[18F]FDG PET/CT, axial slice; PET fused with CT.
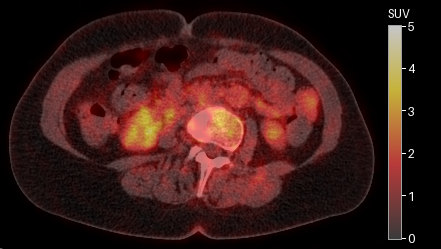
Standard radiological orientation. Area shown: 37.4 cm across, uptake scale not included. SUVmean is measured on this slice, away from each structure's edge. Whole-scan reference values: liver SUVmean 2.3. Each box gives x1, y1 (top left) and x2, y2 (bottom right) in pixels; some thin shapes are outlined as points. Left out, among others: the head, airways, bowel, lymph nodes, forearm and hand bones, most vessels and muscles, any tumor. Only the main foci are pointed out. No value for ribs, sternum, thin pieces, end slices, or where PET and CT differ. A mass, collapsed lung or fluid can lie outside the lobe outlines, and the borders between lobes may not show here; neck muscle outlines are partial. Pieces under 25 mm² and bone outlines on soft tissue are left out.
Abdomen.
Left kidney, x1=261 y1=121 x2=285 y2=148, SUVmean about 2.3, similar to the liver. The right kidney is at x1=119 y1=110 x2=160 y2=149, SUVmean about 3.0, above the liver. Aorta, x1=225 y1=85 x2=248 y2=106, SUVmean about 1.8, below the liver. Left deep back muscles, x1=209 y1=170 x2=275 y2=206, SUVmean about 1.1. Right deep back muscles x1=125 y1=161 x2=197 y2=201: SUVmean about 0.7. The left psoas is at x1=239 y1=121 x2=255 y2=161, SUVmean about 1.1. The right psoas is at x1=159 y1=105 x2=186 y2=146, SUVmean about 1.5. Vertebrae (parts of two levels) x1=190 y1=107 x2=243 y2=149 and x1=185 y1=145 x2=200 y2=160 and outline 200,153 209,159 228,160 209,171 199,195 201,165 196,157: SUVmean about 2.4.